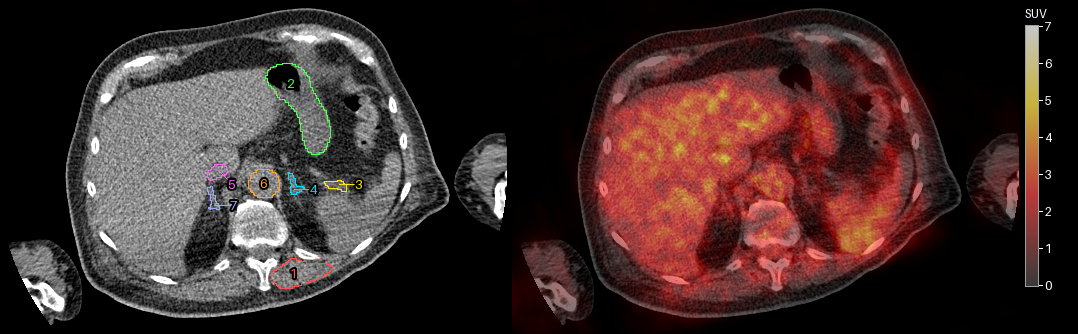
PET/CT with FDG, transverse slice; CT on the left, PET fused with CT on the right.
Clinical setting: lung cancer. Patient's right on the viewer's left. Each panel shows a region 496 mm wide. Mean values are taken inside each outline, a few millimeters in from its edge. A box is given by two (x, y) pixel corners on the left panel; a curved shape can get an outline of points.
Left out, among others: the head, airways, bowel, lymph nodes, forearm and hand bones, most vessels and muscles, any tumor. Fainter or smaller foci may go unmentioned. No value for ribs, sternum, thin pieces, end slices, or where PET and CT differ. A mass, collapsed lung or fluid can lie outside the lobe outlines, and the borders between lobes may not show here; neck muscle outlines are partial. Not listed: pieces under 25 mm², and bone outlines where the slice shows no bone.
Abdominal level.
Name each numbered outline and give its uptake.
1: left deep back muscles, SUVmean 1.2
2: stomach, SUVmean 1.4, below the liver
3: pancreas
4: left adrenal gland
5: inferior vena cava, SUVmean 2.5, similar to the liver
6: aorta, SUVmean 2.8, similar to the liver
7: right adrenal gland
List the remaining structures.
Liver: (94, 67)-(278, 276); SUVmean 2.6
Spleen: (316, 153)-(401, 252); SUVmean 2.7, similar to the liver
Portal and splenic vein: (310, 167)-(323, 177)
Right deep back muscles: (185, 267)-(256, 297); SUVmean 1.4
Left humerus: (495, 181)-(505, 216)
Right humerus: (23, 279)-(63, 310); SUVmean 0.7
Vertebrae (parts of two levels): (237, 200)-(272, 212) and (234, 227)-(287, 245) and (248, 258)-(276, 289)
Right ribs: (102, 93)-(109, 102) and (93, 136)-(98, 152) and (88, 181)-(95, 194) and (99, 232)-(115, 248) and (214, 260)-(228, 269) and (151, 275)-(175, 283)
Left ribs: (390, 96)-(395, 111) and (401, 133)-(406, 148) and (402, 183)-(410, 199) and (353, 238)-(372, 252) and (296, 249)-(318, 259)